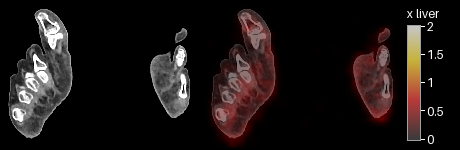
PET/CT with FDG, axial slice; CT on the left, PET fused with CT on the right.
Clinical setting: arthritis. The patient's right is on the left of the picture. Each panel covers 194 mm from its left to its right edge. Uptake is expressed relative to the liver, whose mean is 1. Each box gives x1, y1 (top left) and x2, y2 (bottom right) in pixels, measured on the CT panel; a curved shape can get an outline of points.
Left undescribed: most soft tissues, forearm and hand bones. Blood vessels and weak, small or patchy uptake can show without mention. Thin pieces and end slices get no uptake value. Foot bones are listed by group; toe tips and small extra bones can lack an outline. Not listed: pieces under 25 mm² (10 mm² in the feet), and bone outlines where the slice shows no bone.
The slice passes through the ankles or feet.
Right metatarsals at x1=20 y1=69 x2=48 y2=104 and x1=15 y1=108 x2=23 y2=122. Left toe bones at x1=179 y1=75 x2=185 y2=96 and x1=176 y1=51 x2=183 y2=65. Right toe bones: x1=40 y1=16 x2=60 y2=51 and x1=33 y1=54 x2=45 y2=71 and x1=26 y1=74 x2=31 y2=78.